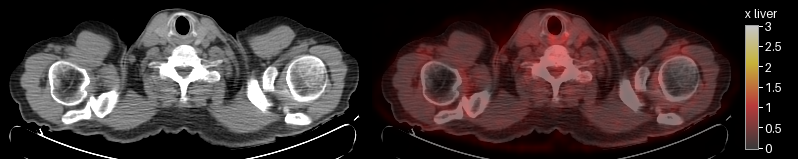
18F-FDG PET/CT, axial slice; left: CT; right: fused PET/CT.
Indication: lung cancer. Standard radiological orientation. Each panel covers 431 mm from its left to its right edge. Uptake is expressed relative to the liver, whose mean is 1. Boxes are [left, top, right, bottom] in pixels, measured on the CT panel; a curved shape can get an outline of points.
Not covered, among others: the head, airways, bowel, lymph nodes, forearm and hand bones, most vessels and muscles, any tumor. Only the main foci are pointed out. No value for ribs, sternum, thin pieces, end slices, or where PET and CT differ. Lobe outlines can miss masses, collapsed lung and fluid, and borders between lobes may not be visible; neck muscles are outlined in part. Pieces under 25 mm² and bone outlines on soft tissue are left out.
Level of the lower cervical spine.
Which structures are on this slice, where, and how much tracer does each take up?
Outlined structures:
Left lobe of the thyroid: [195, 28, 204, 44]
Right lobe of the thyroid: [159, 28, 168, 40]
Left paraspinal muscles (part): [189, 82, 209, 103]; about 0.5 x liver
Right paraspinal muscles (part): [153, 80, 176, 102]; about 0.4 x liver
Left clavicle: [249, 80, 270, 110]; about 0.2 x liver
Right clavicle: [89, 91, 116, 116]; about 0.3 x liver
Left humerus: [286, 56, 325, 101]; about 0.1 x liver
Right humerus: [49, 61, 88, 105]; about 0.1 x liver
Left scapula: [285, 107, 309, 124] and [263, 69, 276, 91] and [281, 89, 292, 100]; about 0.2 x liver
Right scapula: [63, 99, 91, 123]; about 0.3 x liver
Vertebrae (parts of three levels): [176, 45, 192, 50] and outline 175,50 192,50 200,59 201,65 219,61 218,64 207,67 201,77 187,84 185,100 181,100 181,87 178,82 163,74 158,67 149,65 152,62 167,63 and [202, 71, 219, 81]; about 0.8 x liver